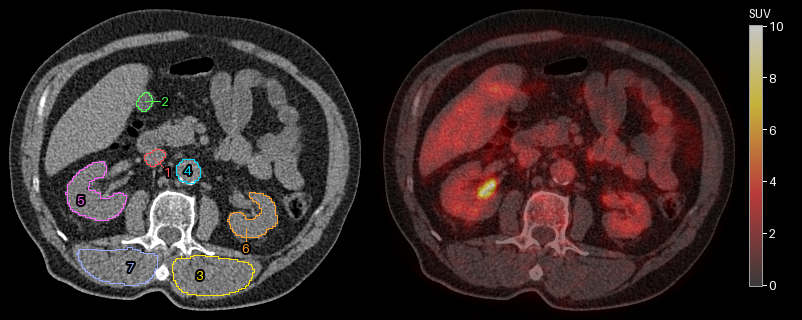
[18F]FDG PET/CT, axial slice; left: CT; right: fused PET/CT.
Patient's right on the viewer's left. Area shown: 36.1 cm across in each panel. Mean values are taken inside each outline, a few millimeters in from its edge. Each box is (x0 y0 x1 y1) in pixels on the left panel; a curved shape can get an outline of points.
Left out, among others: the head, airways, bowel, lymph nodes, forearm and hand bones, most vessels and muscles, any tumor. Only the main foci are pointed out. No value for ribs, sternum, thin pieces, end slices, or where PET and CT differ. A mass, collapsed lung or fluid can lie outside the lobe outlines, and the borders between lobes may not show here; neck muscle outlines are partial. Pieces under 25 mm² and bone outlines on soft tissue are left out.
Abdominal level.
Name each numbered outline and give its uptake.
1: inferior vena cava, SUVmean 2.6, similar to the liver
2: gallbladder, SUVmean 1.1, below the liver
3: left deep back muscles, SUVmean 0.6
4: aorta, SUVmean 2.5, similar to the liver
5: right kidney, SUVmean 2.7, similar to the liver
6: left kidney, SUVmean 2.8, similar to the liver
7: right deep back muscles, SUVmean 0.6
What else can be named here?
Liver: (44 64 148 174); SUVmean 2.5
Pancreas: (158 118 194 146); SUVmean 1.7, below the liver
Left psoas: (198 198 217 238); SUVmean 0.8
Right psoas: (126 192 145 231); SUVmean 0.9
Vertebrae (parts of two levels): outline 164,192 177,192 194,199 189,235 199,246 214,254 198,249 186,254 178,246 172,246 181,240 182,233 177,226 168,224 162,224 155,232 165,245 158,243 147,249 141,243 122,243 149,232 153,201 and (156 266 168 280); SUVmean 2.2
Right ribs: (34 175 38 188) and (58 230 65 238)
Increased uptake in or close to the right kidney lies at (101 177 122 199); peak above SUV 10, the top of the scale.